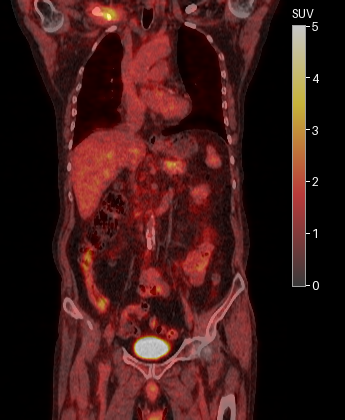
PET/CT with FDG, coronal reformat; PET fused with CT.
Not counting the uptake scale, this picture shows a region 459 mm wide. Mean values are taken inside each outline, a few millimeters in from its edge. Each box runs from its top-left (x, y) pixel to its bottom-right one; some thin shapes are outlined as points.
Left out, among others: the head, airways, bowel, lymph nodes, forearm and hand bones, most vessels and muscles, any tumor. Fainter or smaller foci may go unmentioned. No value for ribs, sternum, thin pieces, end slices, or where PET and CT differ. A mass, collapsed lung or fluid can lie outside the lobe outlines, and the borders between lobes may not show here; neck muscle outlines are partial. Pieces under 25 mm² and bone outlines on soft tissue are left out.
The plane lies in the middle of the trunk.
Outlined structures:
Urinary bladder: (133, 337) to (167, 359); peak over SUV 5, where the scale ends
Left kidney: (189, 184) to (209, 203)
Liver: (71, 126) to (145, 218); SUVmean about 1.8
Left lower lobe: (163, 107) to (226, 140); SUVmean about 0.2, well below the liver
Right lower lobe: (73, 109) to (117, 145); SUVmean about 0.5, well below the liver
Right middle lobe: (77, 82) to (121, 110); SUVmean about 0.5, well below the liver
Left upper lobe: (177, 26) to (220, 111); SUVmean about 0.4, well below the liver
Right upper lobe: (82, 34) to (121, 87); SUVmean about 0.4, well below the liver
Pancreas: (163, 161) to (185, 173); SUVmean about 2.2, above the liver
Spleen: (205, 144) to (220, 168); SUVmean about 1.7, similar to the liver
Stomach: (155, 133) to (196, 158); SUVmean about 0.9, below the liver
Left thyroid lobe: (155, 2) to (157, 12)
Myocardium: (163, 96) to (189, 123); SUVmean about 1.0, below the liver
Left atrium: (143, 90) to (171, 113); SUVmean about 1.6, similar to the liver
Right atrium: (124, 88) to (144, 117); SUVmean about 1.5, below the liver
Left ventricle: (163, 97) to (181, 115); SUVmean about 1.8, similar to the liver
Aorta: (134, 41) to (170, 83) and (145, 216) to (153, 245); SUVmean about 1.5, below the liver
Left iliac artery: (180, 292) to (190, 316)
Right external iliac or femoral artery: (104, 324) to (109, 336)
Right femoral artery: (98, 362) to (102, 370)
Left external iliac vein: (185, 313) to (191, 329)
Right external iliac or femoral vein: (107, 328) to (113, 344)
Right femoral vein: (105, 360) to (109, 366)
Inferior vena cava: (126, 114) to (143, 155) and (128, 157) to (137, 190); SUVmean about 1.3, below the liver
Pulmonary artery: (147, 64) to (167, 80); SUVmean about 1.4, below the liver
Left gluteus medius: (235, 296) to (248, 344); SUVmean about 1.1
Left gluteus minimus: (221, 304) to (236, 346); SUVmean about 0.8
Left iliopsoas: outline (229, 289) (224, 303) (210, 315) (202, 333) (195, 335) (189, 309) (198, 315) (201, 311) (217, 304) and (209, 358) to (217, 381); SUVmean about 1.0
Right iliopsoas: (81, 313) to (102, 361); SUVmean about 1.0
Left ilium, acetabulum and pubic bone: outline (237, 272) (243, 279) (243, 290) (239, 291) (233, 298) (228, 308) (224, 311) (222, 318) (215, 322) (213, 338) (205, 341) (196, 357) (178, 359) (165, 369) (158, 380) (152, 378) (152, 366) (161, 364) (170, 358) (180, 348) (183, 339) (205, 335) (211, 315) (225, 303) (232, 290) (233, 277); SUVmean about 0.9
Right pubic bone: outline (122, 349) (125, 349) (138, 362) (149, 364) (150, 378) (145, 378) (135, 366) (124, 361) (122, 357) (124, 351); SUVmean about 1.2
Right ilium: (63, 296) to (80, 318); SUVmean about 0.9
Left clavicle: (186, 4) to (195, 12)
Right clavicle: (96, 7) to (103, 16)
Left femur: (217, 394) to (234, 419) and (202, 343) to (210, 355); SUVmean about 0.6
Left humerus: (228, 0) to (252, 18); SUVmean about 0.3
Right humerus: (34, 0) to (62, 33); SUVmean about 0.3
Right ribs: (105, 26) to (115, 31) and (91, 43) to (96, 50) and (79, 67) to (82, 74) and (76, 84) to (80, 91) and (73, 97) to (76, 102) and (72, 109) to (76, 115) and (71, 122) to (74, 130) and (68, 139) to (71, 147) and (67, 163) to (70, 170) and (68, 191) to (71, 200)
Left ribs: (185, 22) to (195, 27) and (207, 36) to (212, 42) and (218, 52) to (223, 59) and (221, 71) to (224, 78) and (221, 88) to (224, 95) and (222, 101) to (226, 108) and (224, 118) to (226, 125) and (227, 135) to (231, 141) and (230, 156) to (233, 162) and (232, 180) to (234, 188)
There is a focus of increased uptake in the lower neck or upper chest, right of the midline, next to the right clavicle (peak SUV 4.0 in this picture), at (102, 7) to (116, 20).